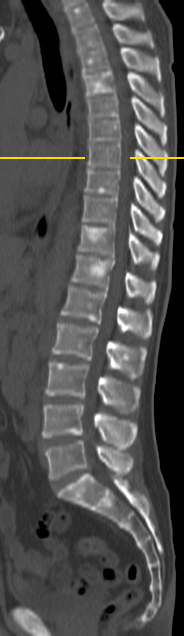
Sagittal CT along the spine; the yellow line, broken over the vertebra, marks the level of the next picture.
Level: T8.
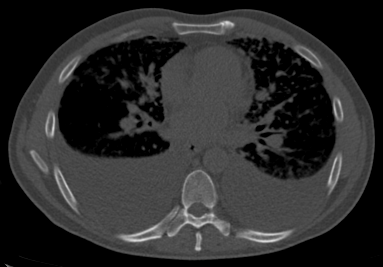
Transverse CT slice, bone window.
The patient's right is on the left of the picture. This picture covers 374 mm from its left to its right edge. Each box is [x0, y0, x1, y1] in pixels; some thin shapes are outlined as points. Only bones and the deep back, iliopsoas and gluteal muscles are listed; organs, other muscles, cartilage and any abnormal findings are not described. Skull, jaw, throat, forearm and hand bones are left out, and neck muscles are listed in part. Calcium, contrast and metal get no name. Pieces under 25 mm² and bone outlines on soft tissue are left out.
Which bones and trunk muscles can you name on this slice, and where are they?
[{"structure": "part of T7", "location": "[195, 232, 200, 250]"}, {"structure": "T8 vertebra", "location": "[167, 169, 229, 236]"}, {"structure": "left 5th rib", "location": "[295, 46, 322, 68]"}, {"structure": "left 6th rib", "location": "[334, 98, 342, 122]"}, {"structure": "left 7th rib", "location": "[327, 154, 340, 194]"}, {"structure": "left 8th rib", "location": "[236, 229, 291, 242]"}, {"structure": "right 5th rib", "location": "[58, 57, 79, 82]"}, {"structure": "right 6th rib", "location": "[46, 112, 54, 139]"}, {"structure": "right 7th rib", "location": "outline 55,167 59,169 69,191 76,200 79,214 73,210 61,193 55,177"}, {"structure": "right 8th rib", "location": "outline 176,204 178,210 160,237 147,240 126,240 120,237 139,234 153,227 161,222"}, {"structure": "sternum", "location": "[175, 23, 220, 34]"}, {"structure": "right scapula", "location": "[30, 150, 48, 173]"}, {"structure": "left deep back muscles", "location": "[203, 227, 240, 250]"}, {"structure": "right deep back muscles", "location": "[160, 227, 194, 250]"}]